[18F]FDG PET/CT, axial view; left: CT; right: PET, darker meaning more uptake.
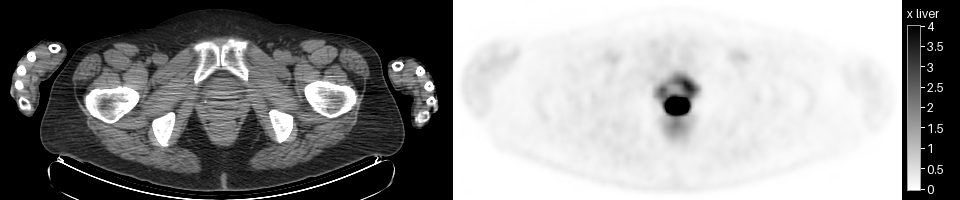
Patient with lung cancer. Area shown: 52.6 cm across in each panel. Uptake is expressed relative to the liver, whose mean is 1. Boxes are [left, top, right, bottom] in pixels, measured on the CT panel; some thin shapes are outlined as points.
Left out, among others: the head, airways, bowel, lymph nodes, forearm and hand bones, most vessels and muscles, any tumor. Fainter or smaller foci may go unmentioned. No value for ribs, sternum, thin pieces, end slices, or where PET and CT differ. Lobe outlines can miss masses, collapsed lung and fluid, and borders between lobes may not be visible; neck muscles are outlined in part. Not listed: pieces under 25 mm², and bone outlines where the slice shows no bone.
The slice passes through the pelvis.
On this slice:
- Urinary bladder: [205, 73, 240, 92]; peak uptake 3.7 times the liver's mean
- Left femoral artery: [285, 52, 289, 57]
- Right femoral artery: [152, 54, 158, 60]
- Left femoral vein: [275, 51, 281, 57]
- Right femoral vein: [158, 55, 165, 61]
- Left gluteus maximus: [252, 121, 349, 170]; mean uptake 0.3 times the liver's
- Right gluteus maximus: [93, 124, 199, 172]; mean uptake 0.3 times the liver's
- Left iliopsoas: [296, 59, 317, 79]; mean uptake 0.2 times the liver's
- Right iliopsoas: [124, 62, 147, 86]; mean uptake 0.3 times the liver's
- Left pubic bone: [221, 39, 247, 80]; mean uptake 0.6 times the liver's
- Left ischium: [270, 110, 292, 142]; mean uptake 0.3 times the liver's
- Right pubic bone: [194, 42, 218, 83]; mean uptake 0.6 times the liver's
- Right ischium: [152, 113, 174, 146]; mean uptake 0.5 times the liver's
- Left femur: [304, 81, 356, 117]; mean uptake 0.2 times the liver's
- Right femur: [86, 86, 139, 123]; mean uptake 0.3 times the liver's
On PET there is increased uptake at [205, 76, 244, 118], in or next to the urinary bladder (peak over 4 x liver, where the scale ends).